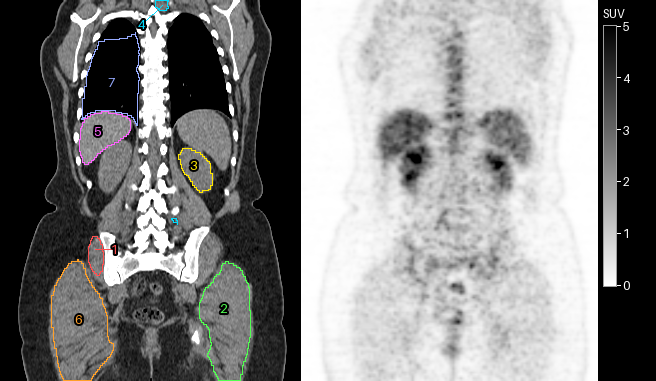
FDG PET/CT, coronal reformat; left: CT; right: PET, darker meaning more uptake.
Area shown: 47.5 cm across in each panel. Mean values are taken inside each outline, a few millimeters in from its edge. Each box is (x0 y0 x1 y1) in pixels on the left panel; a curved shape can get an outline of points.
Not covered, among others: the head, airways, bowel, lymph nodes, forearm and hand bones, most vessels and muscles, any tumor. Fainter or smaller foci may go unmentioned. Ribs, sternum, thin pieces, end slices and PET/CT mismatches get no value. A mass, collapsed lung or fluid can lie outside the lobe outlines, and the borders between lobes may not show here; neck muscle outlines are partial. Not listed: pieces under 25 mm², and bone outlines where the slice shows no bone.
The plane lies in the back part of the trunk.
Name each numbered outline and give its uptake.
1: right gluteus medius, SUVmean about 1.0
2: left gluteus maximus, SUVmean about 0.8
3: left kidney, SUVmean about 3.1
4: left deep back muscles, SUVmean about 0.9
5: liver, SUVmean about 3.2
6: right gluteus maximus, SUVmean about 0.8
7: right lower lobe, SUVmean about 0.7
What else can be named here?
Right kidney: (98 141 130 192); SUVmean about 3.6
Left lower lobe: (167 13 229 125); SUVmean about 0.7
Right upper lobe: (98 19 134 40); SUVmean about 1.0
Spleen: (177 109 230 170); SUVmean about 2.5
Right deep back muscles: (131 0 149 12) and (121 216 133 237); SUVmean about 1.1
Left gluteus medius: (199 233 223 277); SUVmean about 0.9
Left ilium: (180 225 208 282); SUVmean about 1.8
Left ischium: (191 330 198 342)
Right ilium: (100 233 119 284); SUVmean about 1.8
Sacrum: (117 250 183 281); SUVmean about 1.9
Left scapula: outline 233,0 239,0 229,13 232,32 231,50 237,71 235,80 233,62 229,50 231,38 229,23 225,15 214,8 215,6 218,9 228,9
Right scapula: outline 97,11 94,20 87,23 83,28 76,54 77,76 73,80 75,53 81,30 77,23 72,22 71,15 75,13 81,19 89,19; SUVmean about 1.1
Vertebrae (parts of 16 levels): (147 6 158 16) and (135 11 151 25) and (155 15 167 23) and (144 26 163 42) and (144 41 163 57) and (141 56 163 70) and (141 69 165 83) and (142 84 165 97) and (142 98 165 110) and (142 111 165 125) and (143 126 149 136) and (157 126 165 138) and (142 145 146 153) and (161 145 165 155) and (141 163 149 175) and (158 163 166 174) and (138 178 146 190) and outline 161,180 163,180 166,188 173,186 173,192 160,193 158,209 154,205 153,198 149,199 144,209 143,197 145,193 150,190 158,193 161,189 and (131 184 136 189) and (137 197 141 209) and (159 199 166 211) and (171 206 177 213) and (140 208 158 226) and outline 137,218 140,220 143,231 148,225 151,225 158,233 162,233 160,243 152,232 147,233 142,243 139,235 139,231 142,229 137,224 and (159 218 165 228) and outline 136,233 139,241 142,244 147,242 146,247 144,247 143,249 141,249 138,245 128,247 133,245 135,241 134,236 and (154 242 165 247) and (167 242 171 247); SUVmean about 2.4
Right ribs: (103 11 134 23) and (137 24 143 33) and (93 34 99 42) and (141 38 143 46) and (86 53 90 61) and (81 71 85 78) and (78 88 81 97) and (77 109 80 119) and (139 130 143 138) and (73 133 77 142) and (76 158 79 164) and (86 180 90 187)
Left ribs: (169 11 177 20) and (200 13 209 23) and (163 26 166 35) and (211 30 217 38) and (163 41 164 46) and (217 47 222 55) and (164 56 166 59) and (223 66 228 72) and (227 83 229 93) and (229 105 232 115) and (166 128 170 136) and (233 131 237 142) and (231 158 235 166) and (225 190 228 194)
On PET there is increased uptake at (193 161 201 168), in or next to the left kidney (peak over SUV 5, where the scale ends). On PET there is increased uptake at (106 154 119 162) and (106 175 110 179), in or next to the right kidney (brightest of these: peak over SUV 5, where the scale ends).